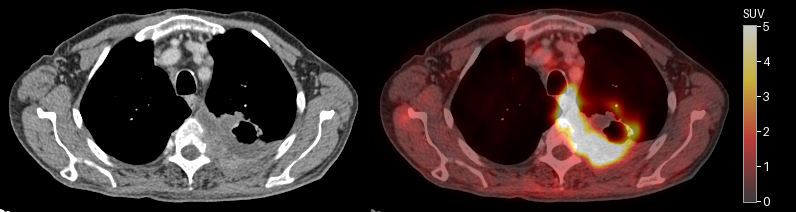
[18F]FDG PET/CT, axial view; left: CT; right: fused PET/CT.
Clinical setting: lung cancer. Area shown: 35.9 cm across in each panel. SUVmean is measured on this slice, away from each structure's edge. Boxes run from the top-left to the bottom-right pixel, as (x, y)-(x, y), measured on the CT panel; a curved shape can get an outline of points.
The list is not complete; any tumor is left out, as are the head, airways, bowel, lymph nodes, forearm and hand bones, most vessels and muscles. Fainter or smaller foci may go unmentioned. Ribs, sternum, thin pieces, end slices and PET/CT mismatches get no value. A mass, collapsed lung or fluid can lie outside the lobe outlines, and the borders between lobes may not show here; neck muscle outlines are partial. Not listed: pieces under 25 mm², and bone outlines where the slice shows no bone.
Chest.
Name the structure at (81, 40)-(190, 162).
Upper lobe of the right lung, mean SUV 0.3.
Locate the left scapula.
Outline (322, 111) (332, 111) (333, 114) (321, 123) (316, 143) (290, 168) (292, 180) (267, 186) (270, 177) (280, 175) (313, 143) (318, 134) (319, 115).
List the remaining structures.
Left ribs: (252, 31)-(270, 47) and (297, 92)-(304, 111) and (275, 135)-(294, 159)
Vertebra: (168, 119)-(210, 181); mean SUV 1.4
Left paraspinal muscles: (195, 166)-(223, 187); mean SUV 1.0
Right ribs: (89, 48)-(108, 79) and (74, 109)-(80, 127) and (89, 140)-(111, 165) and (167, 140)-(172, 150)
Sternum: (155, 15)-(212, 38)
Upper lobe of the left lung: (208, 29)-(294, 141) and (232, 121)-(252, 140); mean SUV 0.4
Right paraspinal muscles: (152, 165)-(185, 187); mean SUV 1.0
Right scapula: outline (38, 109) (53, 112) (62, 144) (73, 155) (82, 152) (89, 156) (89, 160) (101, 164) (114, 184) (106, 174) (89, 168) (82, 159) (73, 164) (74, 179) (63, 176) (61, 171) (70, 159) (55, 138) (53, 124) (40, 117)
Increased uptake in the chest, left of the midline, next to the upper lobe of the left lung and the spine covers (182, 83)-(268, 167) (peak above the display maximum of SUV 5). There is a focus of increased uptake in the left lung field, in or next to the upper lobe of the left lung (SUV up to 3.2 here), at (241, 104)-(247, 112).